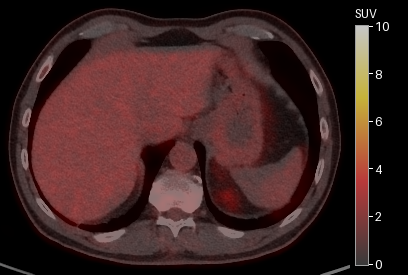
PET/CT with FDG, axial slice; PET fused with CT.
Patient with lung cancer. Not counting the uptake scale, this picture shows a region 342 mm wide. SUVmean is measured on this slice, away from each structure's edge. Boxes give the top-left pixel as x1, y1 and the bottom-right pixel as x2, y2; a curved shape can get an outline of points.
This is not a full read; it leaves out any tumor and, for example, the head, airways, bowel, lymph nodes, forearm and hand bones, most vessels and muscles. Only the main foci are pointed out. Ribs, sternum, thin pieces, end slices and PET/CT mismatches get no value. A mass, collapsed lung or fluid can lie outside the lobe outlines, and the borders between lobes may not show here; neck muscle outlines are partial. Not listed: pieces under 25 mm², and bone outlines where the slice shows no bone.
Level of the lung bases and upper abdomen.
| Structure | Location | Uptake |
|---|---|---|
| liver | x1=32 y1=43 x2=223 y2=221 | SUVmean about 1.8 |
| left lower lobe | outline 286,80 295,85 300,83 306,97 311,98 317,108 320,139 311,184 294,210 272,224 257,228 222,224 205,201 204,186 209,201 222,214 251,220 286,208 301,184 309,164 310,131 301,108 282,85 and x1=195 y1=145 x2=203 y2=176 | - |
| right lower lobe | outline 172,142 152,178 148,199 134,221 114,230 92,231 81,227 111,222 132,211 144,190 147,171 144,152 and outline 58,72 63,76 38,108 28,150 28,126 39,89 44,84 42,82 45,85 51,83 and x1=62 y1=217 x2=74 y2=224 | - |
| right middle lobe | outline 82,40 87,41 87,48 77,61 66,73 58,71 51,82 45,84 44,80 48,79 47,75 50,76 62,52 75,41 | - |
| left upper lobe | outline 266,41 277,41 291,49 308,75 315,105 300,82 295,84 291,79 281,82 275,76 269,55 262,50 262,43 | SUVmean about 0.2 |
| spleen | x1=230 y1=148 x2=301 y2=207 | SUVmean about 1.1 |
| stomach | x1=193 y1=54 x2=261 y2=165 | SUVmean about 1.2 |
| aorta | x1=169 y1=142 x2=197 y2=170 | SUVmean about 1.4 |
| inferior vena cava | x1=145 y1=129 x2=158 y2=141 | - |
| left deep back muscles | x1=179 y1=229 x2=240 y2=253 | SUVmean about 0.6 |
| right deep back muscles | x1=119 y1=227 x2=170 y2=251 | SUVmean about 0.6 |
| vertebra | x1=150 y1=182 x2=201 y2=212 and x1=157 y1=217 x2=193 y2=235 | SUVmean about 1.2 |
| right ribs | x1=36 y1=62 x2=50 y2=81 and x1=23 y1=109 x2=30 y2=126 and x1=21 y1=149 x2=27 y2=168 and x1=37 y1=199 x2=53 y2=217 and x1=94 y1=231 x2=123 y2=241 | - |
| left ribs | x1=310 y1=71 x2=322 y2=94 and x1=320 y1=119 x2=327 y2=139 and x1=315 y1=161 x2=323 y2=182 and x1=281 y1=210 x2=299 y2=226 and x1=219 y1=228 x2=243 y2=237 | - |